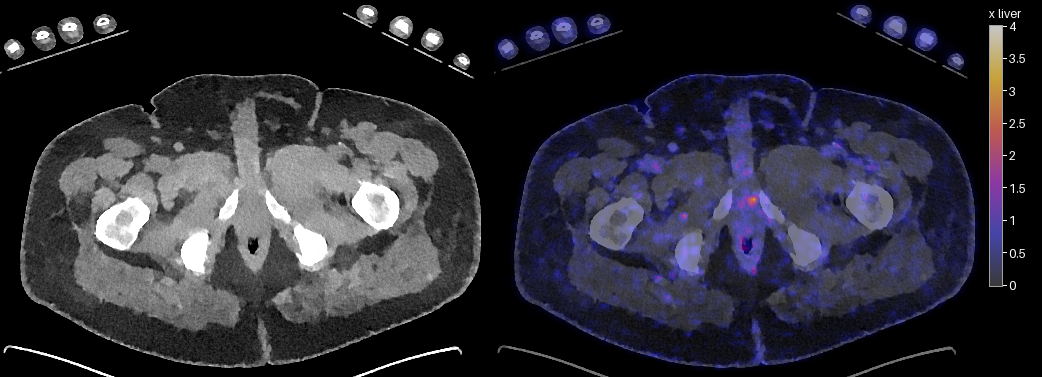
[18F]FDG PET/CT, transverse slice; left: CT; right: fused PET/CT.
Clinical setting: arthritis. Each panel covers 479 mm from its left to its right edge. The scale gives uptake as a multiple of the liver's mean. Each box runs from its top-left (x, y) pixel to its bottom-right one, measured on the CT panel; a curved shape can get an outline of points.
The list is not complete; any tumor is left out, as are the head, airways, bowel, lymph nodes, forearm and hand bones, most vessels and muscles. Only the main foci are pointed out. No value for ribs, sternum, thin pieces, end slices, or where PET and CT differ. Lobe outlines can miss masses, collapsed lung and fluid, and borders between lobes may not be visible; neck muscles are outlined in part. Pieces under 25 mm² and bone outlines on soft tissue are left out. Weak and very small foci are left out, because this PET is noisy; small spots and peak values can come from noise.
Pelvic level.
Left gluteus maximus, (281, 231) to (434, 321), mean uptake 0.2 times the liver's. Right gluteus maximus, (79, 250) to (237, 326), mean uptake 0.2 times the liver's. Left iliopsoas (350, 165) to (368, 184): mean uptake 0.4 times the liver's. The right iliopsoas is at (125, 174) to (152, 196), mean uptake 0.3 times the liver's. Left inferior pubic (ischiopubic) ramus and ischium, outline (266, 190) (297, 226) (324, 238) (324, 257) (315, 265) (303, 266) (300, 263) (296, 236) (271, 214) (263, 194), mean uptake 0.4 times the liver's. Right ischium (180, 232) to (209, 274): mean uptake 0.6 times the liver's. Right inferior pubic (ischiopubic) ramus at (217, 190) to (238, 222). Left femur (351, 180) to (399, 229): mean uptake 0.3 times the liver's. The right femur is at (96, 196) to (149, 249), mean uptake 0.2 times the liver's.